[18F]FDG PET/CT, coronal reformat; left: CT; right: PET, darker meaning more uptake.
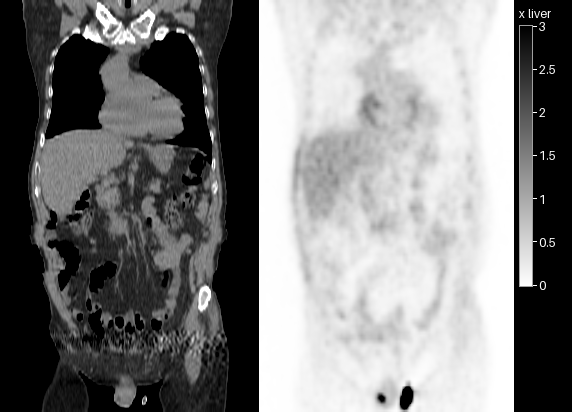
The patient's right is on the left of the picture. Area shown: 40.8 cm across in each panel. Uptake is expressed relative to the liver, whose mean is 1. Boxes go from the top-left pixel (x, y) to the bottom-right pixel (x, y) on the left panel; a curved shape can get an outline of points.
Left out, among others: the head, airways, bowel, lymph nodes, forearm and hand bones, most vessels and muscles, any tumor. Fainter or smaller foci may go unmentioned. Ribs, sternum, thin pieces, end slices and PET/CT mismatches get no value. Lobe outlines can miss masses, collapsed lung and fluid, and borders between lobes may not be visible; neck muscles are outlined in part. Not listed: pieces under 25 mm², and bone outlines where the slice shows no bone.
The plane lies in the front part of the trunk.
Outlined structures:
- Liver: (41, 131) to (135, 214); here 1.0 times the whole liver's mean
- Lower lobe of the left lung: outline (177, 137) (181, 137) (182, 140) (198, 140) (199, 144) (208, 144) (211, 147) (211, 155) (208, 155) (203, 149) (199, 149) (198, 146) (186, 146) (185, 143) (171, 143) (171, 140) (176, 140)
- Lower lobe of the right lung: (46, 119) to (93, 136)
- Middle lobe of the right lung: (49, 81) to (102, 124); about 0.2 x liver
- Upper lobe of the left lung: (140, 34) to (211, 146); about 0.2 x liver
- Upper lobe of the right lung: (53, 34) to (108, 83); about 0.2 x liver
- Pancreas: (97, 187) to (118, 208) and (149, 181) to (159, 193); about 0.8 x liver
- Stomach with its contents: (149, 147) to (175, 174); about 0.6 x liver
- Heart muscle: outline (155, 97) (175, 97) (183, 109) (183, 130) (177, 136) (172, 136) (171, 139) (158, 139) (157, 136) (152, 136) (151, 133) (146, 133) (145, 130) (142, 130) (141, 122) (144, 125) (148, 125) (156, 134) (173, 134) (179, 127) (180, 115) (177, 106) (173, 105) (172, 102) (163, 102) (162, 105) (155, 105) (153, 102)
- Right atrium: (98, 94) to (138, 133); about 1.1 x liver
- Left ventricle: (140, 103) to (179, 133); about 0.7 x liver
- Aorta: (102, 53) to (135, 102); about 0.7 x liver
- IVC: (113, 134) to (121, 139)
- Pulmonary artery: (133, 75) to (158, 96); about 0.7 x liver
- Left iliopsoas muscle: (185, 300) to (197, 333)
- Left iliac bone: (199, 287) to (210, 311); about 0.5 x liver
- Left clavicle: (131, 12) to (154, 40); about 0.6 x liver
- Right clavicle: (96, 3) to (121, 40); about 0.4 x liver
- Sternum: (114, 41) to (119, 43) and (130, 41) to (134, 43)
- Right ribs: (73, 28) to (78, 33) and (88, 31) to (95, 40) and (62, 37) to (67, 43) and (53, 50) to (57, 55) and (51, 66) to (52, 71) and (49, 87) to (52, 96) and (48, 109) to (50, 118) and (41, 134) to (44, 146) and (35, 162) to (39, 174)
- Left ribs: (155, 28) to (167, 40) and (177, 28) to (183, 33) and (189, 34) to (193, 43) and (196, 50) to (201, 55) and (199, 66) to (203, 74) and (203, 87) to (206, 96) and (204, 106) to (208, 118) and (210, 131) to (212, 143) and (212, 159) to (214, 171)
A focus of increased uptake lies in the region below the hip bones, left of the midline, at (141, 387) to (154, 408); peak above the display maximum of 3 x liver. There is a focus of increased uptake in the region below the hip bones, near the midline (peak above the display maximum of 3 x liver), at (119, 393) to (126, 402).